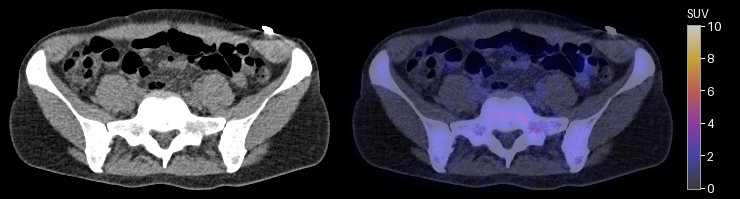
FDG PET/CT, axial slice; CT on the left, PET fused with CT on the right.
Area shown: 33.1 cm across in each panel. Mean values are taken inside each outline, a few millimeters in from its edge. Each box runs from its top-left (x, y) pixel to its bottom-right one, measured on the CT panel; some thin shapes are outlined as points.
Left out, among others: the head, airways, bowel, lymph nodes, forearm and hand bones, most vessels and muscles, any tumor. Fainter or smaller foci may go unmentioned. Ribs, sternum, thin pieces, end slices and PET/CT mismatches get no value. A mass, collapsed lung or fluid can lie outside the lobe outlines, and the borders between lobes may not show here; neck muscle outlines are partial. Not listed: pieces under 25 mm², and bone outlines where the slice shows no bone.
Pelvis.
| Structure | Location | Uptake |
|---|---|---|
| left iliac artery | (194, 81) to (197, 90) | - |
| right iliac artery | (129, 77) to (137, 86) | - |
| left iliac vein | (185, 92) to (200, 106) | - |
| right iliac vein | (132, 86) to (140, 99) | - |
| left deep back muscles | (171, 151) to (217, 176) | SUVmean 0.5 |
| right deep back muscles | (109, 151) to (159, 174) | SUVmean 0.5 |
| left gluteus maximus | (251, 147) to (267, 159) | - |
| right gluteus maximus | (68, 149) to (82, 160) | - |
| left gluteus medius | (248, 80) to (307, 146) | SUVmean 0.5 |
| right gluteus medius | (34, 87) to (83, 148) | SUVmean 0.5 |
| left iliopsoas | outline (285, 69) (284, 79) (261, 102) (240, 116) (229, 116) (224, 110) (206, 105) (197, 93) (203, 78) (209, 75) (222, 77) (230, 87) (228, 106) (231, 107) (279, 77) | SUVmean 0.6 |
| right iliopsoas | (54, 75) to (131, 119) | SUVmean 0.6 |
| left ilium | outline (295, 48) (304, 51) (309, 59) (309, 75) (264, 105) (244, 137) (246, 151) (240, 167) (229, 171) (219, 150) (225, 126) (233, 120) (251, 116) (278, 89) (292, 69) | SUVmean 1.7 |
| right ilium | outline (38, 50) (43, 50) (46, 75) (56, 89) (81, 116) (105, 126) (109, 142) (100, 171) (90, 168) (84, 151) (86, 137) (83, 128) (66, 103) (27, 79) (27, 63) | SUVmean 1.6 |
| sacrum | (107, 97) to (224, 165) | SUVmean 2.1 |